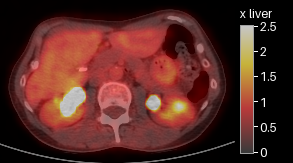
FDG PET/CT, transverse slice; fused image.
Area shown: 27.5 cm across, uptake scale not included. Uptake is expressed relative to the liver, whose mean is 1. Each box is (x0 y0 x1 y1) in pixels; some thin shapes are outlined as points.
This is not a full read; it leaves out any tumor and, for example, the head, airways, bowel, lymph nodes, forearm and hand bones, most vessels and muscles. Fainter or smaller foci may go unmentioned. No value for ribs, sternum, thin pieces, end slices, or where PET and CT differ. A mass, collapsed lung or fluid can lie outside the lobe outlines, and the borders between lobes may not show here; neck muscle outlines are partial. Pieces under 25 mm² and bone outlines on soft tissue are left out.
Abdomen.
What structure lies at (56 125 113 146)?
Right deep back muscles, mean uptake 0.4 times the liver's.
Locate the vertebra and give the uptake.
At (98 82 130 108) and outline 124,114 126,114 128,120 118,125 117,141 113,127 108,123 101,122 99,118 105,115 115,120; mean uptake 0.7 times the liver's.
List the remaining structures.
Pancreas: outline 107,50 140,59 149,75 149,83 142,82 122,58 116,59 108,67 96,67 97,55 and (168 88 179 94); mean uptake 0.7 times the liver's
Right kidney: (41 97 76 122); mean uptake 1.9 times the liver's
Stomach: (157 56 167 63)
Left psoas: (133 88 144 113)
Liver: (26 28 101 106) and (107 25 165 55); here 1.0 times the whole liver's mean
Left kidney: (151 92 194 124); mean uptake 1.5 times the liver's
Aorta: (109 65 123 79)
Inferior vena cava: (90 71 106 85)
Right psoas: (83 90 94 115); mean uptake 0.5 times the liver's
Left deep back muscles: (121 122 175 147); mean uptake 0.4 times the liver's
Increased uptake in or close to the left kidney lies at (146 95 159 109) and (175 102 183 110); highest among them: peak above 2.5 times the liver's mean, the top of the scale. Increased uptake in or close to the right kidney lies at (60 87 85 116); peak above 2.5 times the liver's mean, the top of the scale.